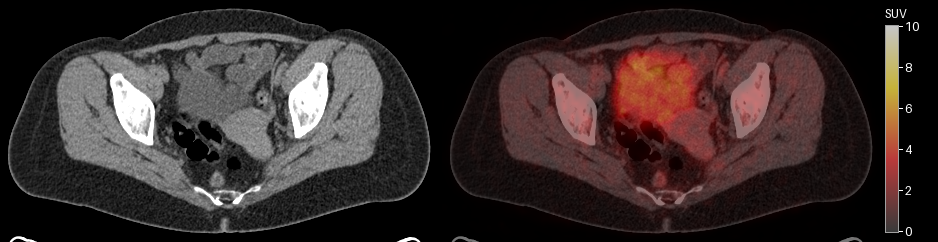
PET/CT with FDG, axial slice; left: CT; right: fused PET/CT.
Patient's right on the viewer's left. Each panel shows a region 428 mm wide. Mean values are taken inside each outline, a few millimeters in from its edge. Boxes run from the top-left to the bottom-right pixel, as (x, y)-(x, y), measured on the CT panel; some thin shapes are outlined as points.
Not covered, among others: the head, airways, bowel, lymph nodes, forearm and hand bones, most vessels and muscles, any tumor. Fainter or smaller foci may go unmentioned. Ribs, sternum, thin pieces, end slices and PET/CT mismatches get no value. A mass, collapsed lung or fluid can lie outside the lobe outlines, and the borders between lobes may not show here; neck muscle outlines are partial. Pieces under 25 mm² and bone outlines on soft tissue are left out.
Pelvic level.
Outlined structures:
- Urinary bladder: (177, 70)-(245, 115); peak SUV 5.4 in this picture
- Left external iliac artery: (279, 61)-(287, 71)
- Right external iliac artery: (150, 64)-(156, 72)
- Left external iliac vein: (273, 69)-(281, 84)
- Right external iliac vein: (157, 67)-(169, 81)
- Left gluteus maximus: outline (368, 129) (373, 132) (373, 146) (366, 157) (323, 169) (284, 191) (271, 192) (268, 189) (274, 176) (303, 156) (322, 145); SUVmean 0.7
- Right gluteus maximus: outline (66, 132) (91, 141) (107, 142) (133, 153) (184, 182) (201, 201) (186, 200) (118, 169) (76, 157) (66, 148); SUVmean 0.8
- Left gluteus medius: (316, 53)-(378, 141); SUVmean 0.9
- Right gluteus medius: (59, 70)-(105, 140); SUVmean 0.9
- Left gluteus minimus: (319, 58)-(347, 128); SUVmean 1.0
- Right gluteus minimus: outline (93, 70) (101, 76) (105, 100) (125, 134) (111, 128) (86, 98) (86, 84); SUVmean 0.9
- Left iliopsoas: (282, 41)-(330, 88); SUVmean 1.0
- Right iliopsoas: (105, 56)-(159, 97); SUVmean 1.1
- Left ilium and acetabulum: (288, 62)-(327, 137); SUVmean 1.8
- Right ilium and acetabulum: (111, 73)-(153, 144); SUVmean 1.7
- Sacrum: outline (256, 185) (259, 185) (259, 188) (256, 191) (245, 192) (236, 203) (233, 203) (232, 198) (223, 198) (219, 205) (214, 203) (209, 195) (194, 189) (194, 187) (199, 187) (208, 193) (218, 192) (219, 190) (227, 190) (228, 192) (232, 190) (233, 192) (244, 193) (246, 190) (249, 190)
Increased uptake in or close to the urinary bladder lies at (176, 57)-(247, 109) and (216, 109)-(228, 121); brightest of these: peak SUV 5.5 in this picture.